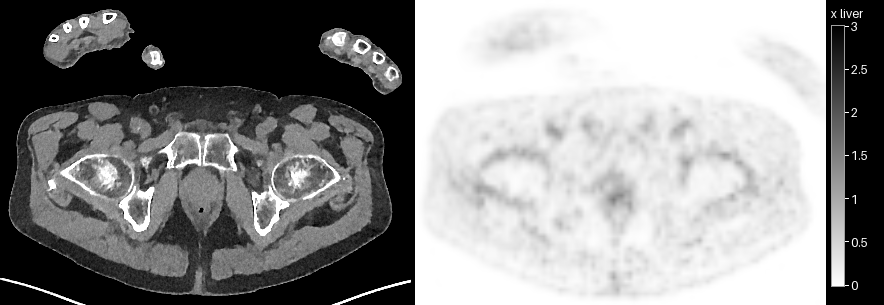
18F-FDG PET/CT, transverse slice; left: CT; right: PET, darker meaning more uptake.
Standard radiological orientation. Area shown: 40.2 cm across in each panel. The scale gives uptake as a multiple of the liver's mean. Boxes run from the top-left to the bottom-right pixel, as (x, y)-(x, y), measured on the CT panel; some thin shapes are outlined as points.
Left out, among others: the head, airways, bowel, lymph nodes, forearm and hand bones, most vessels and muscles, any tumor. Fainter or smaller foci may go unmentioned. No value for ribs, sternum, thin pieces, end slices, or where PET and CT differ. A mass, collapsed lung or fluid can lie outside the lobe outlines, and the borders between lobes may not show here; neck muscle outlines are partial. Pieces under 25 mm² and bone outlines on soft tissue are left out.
The slice passes through the pelvis.
Left femoral artery: (267, 119)-(276, 130). Right femoral artery at (130, 117)-(141, 132). Left femoral vein at (256, 124)-(267, 138). The right femoral vein is at (139, 124)-(150, 136). Left gluteus maximus outline (359, 199) (366, 199) (369, 204) (367, 220) (337, 240) (316, 247) (280, 267) (216, 275) (214, 261) (221, 251) (267, 247) (298, 231) (332, 224): mean uptake 0.2 times the liver's. Right gluteus maximus, outline (39, 196) (60, 210) (98, 222) (127, 241) (175, 248) (183, 254) (183, 269) (173, 275) (141, 269) (111, 260) (53, 232) (34, 216) (33, 204), mean uptake 0.3 times the liver's. Right gluteus medius: (37, 154)-(50, 179). The left iliopsoas is at (284, 125)-(313, 147), mean uptake 0.3 times the liver's. Right iliopsoas (94, 125)-(124, 147): mean uptake 0.3 times the liver's. Left ischium, (252, 189)-(288, 237), mean uptake 0.2 times the liver's. The left pubic bone is at (203, 133)-(237, 172), mean uptake 0.3 times the liver's. Right ischium (117, 187)-(153, 232): mean uptake 0.2 times the liver's. Right pubic bone, (162, 132)-(199, 169), mean uptake 0.4 times the liver's. Right acetabulum and superior pubic ramus at (142, 159)-(148, 168). Left femur, (272, 155)-(346, 200), mean uptake 0.2 times the liver's. Right femur (48, 153)-(119, 198) and (117, 159)-(133, 198): mean uptake 0.2 times the liver's.